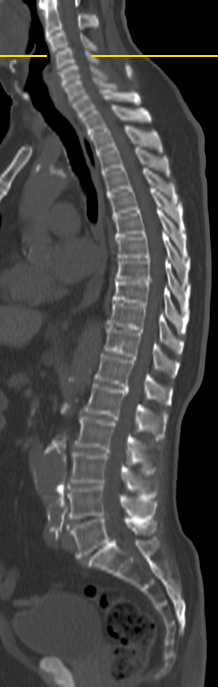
Sagittal CT along the spine; the yellow line, broken over the vertebra, marks the level of the next picture.
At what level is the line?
The line runs through the body of C4.
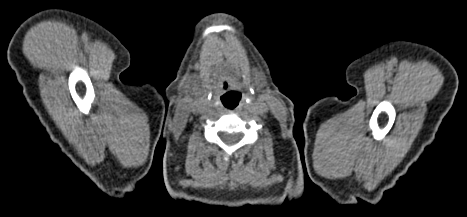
CT, axial slice, soft-tissue window.
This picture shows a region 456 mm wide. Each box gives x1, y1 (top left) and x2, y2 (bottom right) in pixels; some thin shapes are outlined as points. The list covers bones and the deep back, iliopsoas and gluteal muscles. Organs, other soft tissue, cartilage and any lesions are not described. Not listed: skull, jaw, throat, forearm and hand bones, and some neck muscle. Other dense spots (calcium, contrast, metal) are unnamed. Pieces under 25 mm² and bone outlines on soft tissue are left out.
C4 vertebra at x1=204 y1=115 x2=260 y2=153. The left humerus is at x1=370 y1=100 x2=395 y2=139. Right humerus at x1=68 y1=66 x2=93 y2=112.